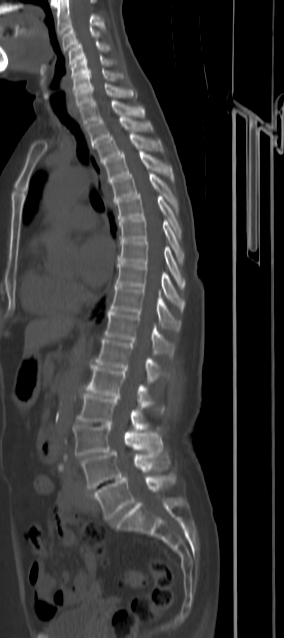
Sagittal CT following the curve of the spine, bone window.
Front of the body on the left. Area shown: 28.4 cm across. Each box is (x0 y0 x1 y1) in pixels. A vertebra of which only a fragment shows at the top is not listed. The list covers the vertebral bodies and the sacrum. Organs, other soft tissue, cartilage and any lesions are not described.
Vertebral bodies, top to bottom:
C2: (58 0 71 36) (only partly shown)
C3: (62 34 76 47)
C4: (69 47 83 61)
C5: (71 60 87 75)
C6: (74 76 90 89)
C7: (75 90 92 103)
T1: (81 105 99 122)
T2: (88 124 107 141)
T3: (97 141 117 159)
T4: (105 157 127 179)
T5: (112 177 136 199)
T6: (117 198 141 218)
T7: (120 219 145 238)
T8: (121 242 147 263)
T9: (117 264 146 286)
T10: (113 288 143 311)
T11: (106 314 138 339)
T12: (98 342 131 367)
L1: (90 368 124 395)
L2: (80 395 114 422)
L3: (74 425 109 454)
L4: (83 453 119 487)
L5: (97 481 132 517)
Sacrum and coccyx: (114 500 194 626)